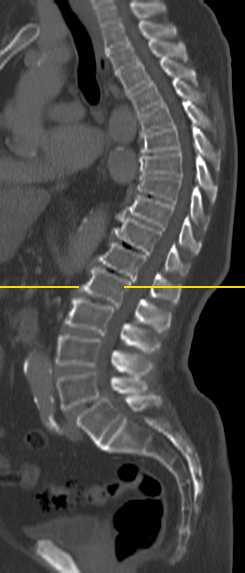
Sagittal CT along the spine; the yellow line, broken over the vertebra, marks the level of the next picture.
The line crosses the L1 vertebral body.
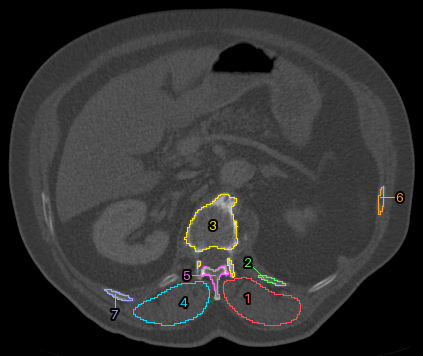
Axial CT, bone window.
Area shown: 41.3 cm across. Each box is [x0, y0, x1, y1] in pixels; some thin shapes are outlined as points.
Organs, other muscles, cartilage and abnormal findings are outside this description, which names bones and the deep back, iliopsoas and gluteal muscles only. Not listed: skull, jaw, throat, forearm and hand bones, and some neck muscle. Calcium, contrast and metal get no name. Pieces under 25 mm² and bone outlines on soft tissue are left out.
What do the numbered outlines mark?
1: left deep back muscles
2: left 12th rib
3: L1 vertebra
4: right deep back muscles
5: T12 vertebra
6: left 10th rib
7: right 11th rib
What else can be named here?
Left 11th rib: [307, 275, 334, 291]
Right 10th rib: [43, 194, 52, 234]
Right 12th rib: [160, 274, 177, 286]